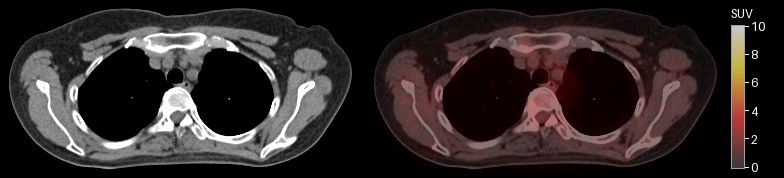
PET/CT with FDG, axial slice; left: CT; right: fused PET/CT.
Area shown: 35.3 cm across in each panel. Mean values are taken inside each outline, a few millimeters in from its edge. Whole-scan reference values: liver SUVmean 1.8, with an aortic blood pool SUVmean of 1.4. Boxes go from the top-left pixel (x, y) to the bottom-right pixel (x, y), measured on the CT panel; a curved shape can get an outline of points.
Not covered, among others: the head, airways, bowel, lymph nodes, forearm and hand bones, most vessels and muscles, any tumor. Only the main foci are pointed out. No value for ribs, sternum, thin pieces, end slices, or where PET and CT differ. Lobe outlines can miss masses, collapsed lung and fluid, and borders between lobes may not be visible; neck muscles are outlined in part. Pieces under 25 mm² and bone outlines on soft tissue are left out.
Chest.
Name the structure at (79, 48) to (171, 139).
Right upper lobe, SUVmean about 0.4, well below the liver.
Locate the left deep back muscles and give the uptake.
At (181, 132) to (206, 150); SUVmean about 0.7.
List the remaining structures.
Left ribs: (227, 42) to (238, 51) and (259, 62) to (274, 79) and (270, 99) to (278, 116) and outline (194, 108) (200, 120) (216, 134) (238, 135) (248, 131) (254, 133) (241, 142) (227, 142) (208, 137) (191, 115)
Sternum: (148, 33) to (202, 52)
Right scapula: outline (37, 81) (48, 84) (52, 112) (83, 153) (67, 147) (69, 139) (51, 115) (47, 96) (37, 86)
Left upper lobe: (196, 49) to (272, 134); SUVmean about 0.4, well below the liver
Vertebrae (parts of two levels): (165, 88) to (193, 109) and outline (163, 99) (169, 107) (178, 108) (168, 114) (168, 120) (172, 122) (172, 129) (159, 130) (150, 135) (148, 130) (163, 116) and (182, 116) to (204, 138)
Right ribs: (125, 40) to (131, 47) and (87, 57) to (101, 74) and (70, 86) to (77, 101) and (73, 111) to (86, 131) and (105, 140) to (131, 147)
Left scapula: outline (309, 81) (314, 85) (302, 96) (298, 110) (285, 131) (294, 140) (262, 156) (262, 149) (278, 136) (294, 112) (299, 87)
Right deep back muscles: (142, 134) to (172, 151); SUVmean about 0.6